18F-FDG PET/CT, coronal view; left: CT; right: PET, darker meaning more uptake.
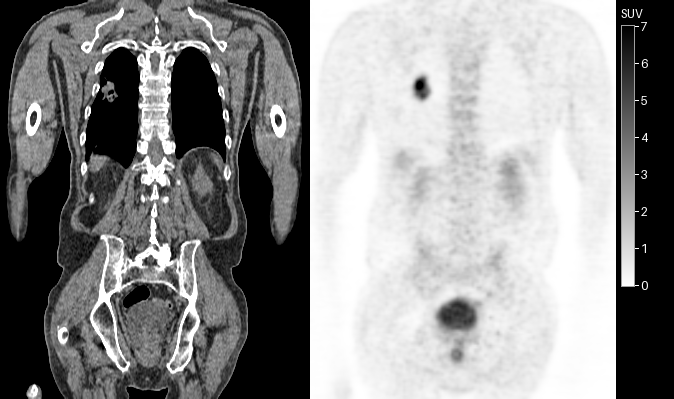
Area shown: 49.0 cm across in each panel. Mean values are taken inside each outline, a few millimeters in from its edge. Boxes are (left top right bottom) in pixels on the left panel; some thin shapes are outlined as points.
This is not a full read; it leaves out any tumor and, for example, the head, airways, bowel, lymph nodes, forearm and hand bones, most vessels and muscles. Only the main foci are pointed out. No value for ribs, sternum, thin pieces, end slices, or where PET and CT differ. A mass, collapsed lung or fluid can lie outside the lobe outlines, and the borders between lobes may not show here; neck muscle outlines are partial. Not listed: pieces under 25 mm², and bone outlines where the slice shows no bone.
The plane lies in the back part of the trunk.
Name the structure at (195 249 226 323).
Left gluteus medius, mean SUV 0.6.
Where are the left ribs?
At (175 41 209 53) and (166 54 173 66) and (211 64 218 74) and (166 71 170 81) and (218 86 223 98) and (222 111 228 123) and (225 137 230 147) and (170 142 174 153) and (224 167 229 179).
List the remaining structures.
Spleen: (211 154 221 169)
Left scapula: outline 188,7 196,15 200,17 201,15 211,24 211,35 216,41 225,41 224,50 219,50 210,35 207,24 200,18 191,16
Sacrum: (119 247 181 293); mean SUV 1.2
Lower lobe of the right lung: (85 52 138 166); mean SUV 0.5
Vertebrae (parts of 14 levels): (155 24 157 33) and (152 36 161 46) and (137 41 173 55) and (143 54 152 76) and (157 54 165 76) and (141 77 168 91) and (141 92 167 106) and (141 109 167 123) and (141 124 168 139) and (143 140 147 153) and (162 140 168 153) and outline 145,155 148,157 149,164 155,169 162,162 163,157 169,163 172,163 173,168 164,168 161,172 162,184 158,183 154,177 148,184 148,170 145,168 132,168 135,163 140,163 and (141 174 147 183) and (163 174 168 184) and (176 180 179 183) and (150 185 157 199) and (141 195 143 201) and (164 197 168 201) and (151 204 156 216) and (151 219 154 231) and (149 232 156 243) and (160 247 164 252); mean SUV 1.6
Left iliac bone and ischium: (166 240 199 374); mean SUV 0.9
Right scapula: outline 121,7 122,14 118,20 107,20 104,23 102,23 97,30 97,36 93,41 90,50 87,53 86,51 82,50 81,47 84,41 91,41 95,36 97,24 99,24 102,21 106,21 110,17 114,17
Liver: (89 155 103 171)
Left kidney: (191 165 212 194)
Left gluteus maximus: (204 285 238 387); mean SUV 0.6
Right femur: (57 326 67 344); mean SUV 0.3
Right paraspinal muscles: (121 184 148 246) and (134 19 153 42); mean SUV 0.8
Lower lobe of the left lung: (172 47 224 156); mean SUV 0.4
Right ribs: (102 39 136 53) and (137 52 144 66) and (94 62 102 74) and (140 73 142 80) and (92 84 98 95) and (84 107 89 119) and (80 133 84 145) and (137 140 140 153) and (80 163 85 173) and (89 193 92 201)
Left gluteus minimus: (202 313 207 317)
Upper lobe of the right lung: (105 49 126 63)
Left humerus: (270 105 285 138); mean SUV 0.3
Bladder: (153 311 165 327) and (129 317 140 329); SUV up to 5.9 here
Left paraspinal muscles: (158 185 186 243) and (160 22 176 42); mean SUV 0.8
Right gluteus medius: outline 96,242 103,242 105,245 97,282 84,296 75,316 69,321 62,321 60,317 63,310 61,296 69,283 73,283 82,271 82,266 91,256; mean SUV 0.6
Right gluteus maximus: (60 348 81 385) and (55 300 62 316) and (70 273 77 282); mean SUV 0.4
Right humerus: (26 101 40 136); mean SUV 0.4
Right iliac bone, acetabulum and ischium: (90 234 128 372); mean SUV 0.9
Increased uptake in or close to the bladder lies at (129 300 164 329); SUV up to 5.9 here.
A focus of increased uptake lies in the right lung field, in or next to the lower lobe of the right lung, at (103 77 118 98); peak above the display maximum of SUV 7.